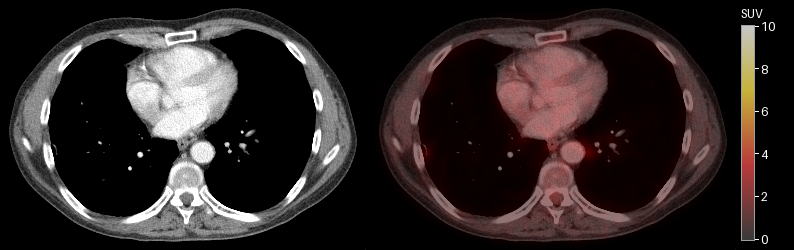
18F-FDG PET/CT, axial view; CT on the left, PET fused with CT on the right.
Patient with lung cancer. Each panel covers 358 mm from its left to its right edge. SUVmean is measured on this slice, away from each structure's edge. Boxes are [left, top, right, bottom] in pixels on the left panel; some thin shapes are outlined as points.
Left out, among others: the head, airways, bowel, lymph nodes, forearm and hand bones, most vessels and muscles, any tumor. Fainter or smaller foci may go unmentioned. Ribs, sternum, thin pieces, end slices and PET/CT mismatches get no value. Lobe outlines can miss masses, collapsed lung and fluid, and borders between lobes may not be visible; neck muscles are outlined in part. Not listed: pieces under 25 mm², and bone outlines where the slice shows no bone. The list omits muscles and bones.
The slice passes through the chest.
[{"structure": "left lower lobe", "location": "[204, 74, 314, 211]", "uptake": "SUVmean 0.4"}, {"structure": "right lower lobe", "location": "[49, 65, 177, 214]", "uptake": "SUVmean 0.3"}, {"structure": "right middle lobe", "location": "[70, 40, 140, 70]", "uptake": "SUVmean 0.3"}, {"structure": "left upper lobe", "location": "[212, 31, 303, 117]", "uptake": "SUVmean 0.2"}, {"structure": "myocardium", "location": "[181, 61, 240, 113]", "uptake": "SUVmean 1.0"}, {"structure": "left atrium", "location": "[154, 100, 211, 139]", "uptake": "SUVmean 1.6"}, {"structure": "right atrium", "location": "[123, 66, 160, 120]", "uptake": "SUVmean 1.5"}, {"structure": "left ventricle", "location": "[178, 77, 225, 108]", "uptake": "SUVmean 1.6"}, {"structure": "right ventricle", "location": "[149, 44, 219, 82]", "uptake": "SUVmean 1.4"}, {"structure": "aorta", "location": "[190, 141, 214, 164] and [164, 94, 174, 104]", "uptake": "SUVmean 1.6"}]